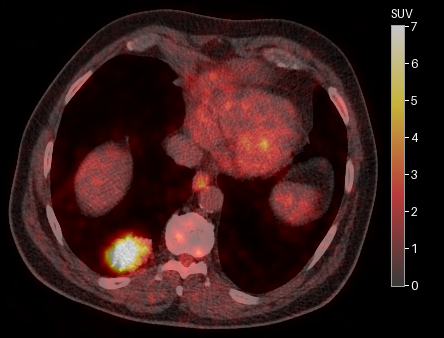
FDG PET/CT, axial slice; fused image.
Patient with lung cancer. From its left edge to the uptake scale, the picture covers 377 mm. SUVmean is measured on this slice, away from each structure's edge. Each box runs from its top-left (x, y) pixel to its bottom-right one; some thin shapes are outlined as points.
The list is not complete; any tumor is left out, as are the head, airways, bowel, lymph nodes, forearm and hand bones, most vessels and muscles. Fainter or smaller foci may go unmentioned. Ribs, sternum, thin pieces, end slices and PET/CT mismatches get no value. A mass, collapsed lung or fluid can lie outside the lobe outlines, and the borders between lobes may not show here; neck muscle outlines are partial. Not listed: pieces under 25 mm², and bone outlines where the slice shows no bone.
Lower chest and upper abdomen.
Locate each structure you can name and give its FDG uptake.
Liver (78, 152) to (125, 210): SUVmean 1.8. The left lower lobe is at (218, 146) to (345, 291), SUVmean 0.3. Right lower lobe outline (86, 129) (115, 129) (120, 131) (120, 137) (110, 137) (90, 148) (75, 169) (72, 193) (77, 210) (84, 217) (106, 215) (126, 196) (133, 179) (129, 140) (135, 135) (157, 142) (176, 166) (192, 172) (188, 196) (168, 217) (147, 208) (122, 208) (100, 220) (93, 231) (91, 249) (97, 264) (108, 274) (93, 270) (72, 250) (53, 208) (52, 157) (56, 140): SUVmean 0.5. Right middle lobe, (58, 55) to (182, 141), SUVmean 0.2. Left upper lobe (309, 88) to (346, 154): SUVmean 0.3. The spleen is at (273, 183) to (312, 219), SUVmean 1.6. The myocardium is at (230, 109) to (302, 176), SUVmean 2.3. The right atrium is at (186, 118) to (211, 145). The right ventricle is at (203, 91) to (289, 137), SUVmean 1.7. Aorta, (198, 186) to (223, 211), SUVmean 1.4. Inferior vena cava, (169, 135) to (202, 167), SUVmean 1.2. The left deep back muscles are at (186, 278) to (233, 313), SUVmean 1.0. Right deep back muscles (126, 273) to (176, 304): SUVmean 1.0. Vertebrae (parts of two levels) (167, 214) to (212, 256) and (155, 260) to (206, 279) and (176, 286) to (182, 294): SUVmean 1.9. The right ribs are at (66, 72) to (91, 104) and (44, 142) to (52, 176) and (47, 206) to (61, 244) and (101, 279) to (129, 288). The left ribs are at (329, 88) to (348, 124) and (344, 162) to (352, 191) and (307, 226) to (335, 268) and (230, 289) to (255, 302).
There is a focus of increased uptake in the lower chest or upper abdomen, right of the midline (peak above SUV 7, the top of the scale), at (105, 235) to (147, 274).